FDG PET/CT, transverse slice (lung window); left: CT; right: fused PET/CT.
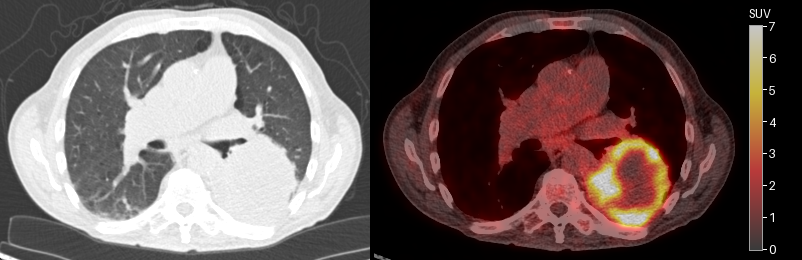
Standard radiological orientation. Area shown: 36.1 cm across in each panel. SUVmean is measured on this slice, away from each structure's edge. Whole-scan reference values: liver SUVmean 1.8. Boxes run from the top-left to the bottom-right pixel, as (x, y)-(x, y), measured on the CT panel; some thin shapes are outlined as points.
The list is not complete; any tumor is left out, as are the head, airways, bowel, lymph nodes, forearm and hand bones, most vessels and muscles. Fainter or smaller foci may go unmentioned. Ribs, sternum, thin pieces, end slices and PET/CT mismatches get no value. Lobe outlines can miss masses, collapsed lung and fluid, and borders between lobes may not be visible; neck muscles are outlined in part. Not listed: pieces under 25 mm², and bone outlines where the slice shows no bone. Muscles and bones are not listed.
Thoracic level.
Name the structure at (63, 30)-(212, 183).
Right upper lobe, SUVmean 0.5, well below the liver.
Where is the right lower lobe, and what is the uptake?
At (74, 148)-(173, 220); SUVmean 0.6, well below the liver.
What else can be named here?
Pulmonary artery: outline (211, 57) (226, 57) (233, 67) (235, 89) (229, 103) (189, 129) (137, 143) (134, 125) (143, 117) (162, 113) (183, 100) (192, 99) (202, 86) (203, 65); SUVmean 1.5, below the liver
Aorta: (163, 62)-(198, 98) and (188, 147)-(218, 176); SUVmean 1.5, below the liver
Left upper lobe: (220, 31)-(312, 181) and (251, 125)-(256, 129); SUVmean 0.5, well below the liver
An area of increased uptake lies in the chest, left of the midline, next to a left rib and the left upper lobe, covering (210, 132)-(296, 227); peak above SUV 7, the top of the scale.